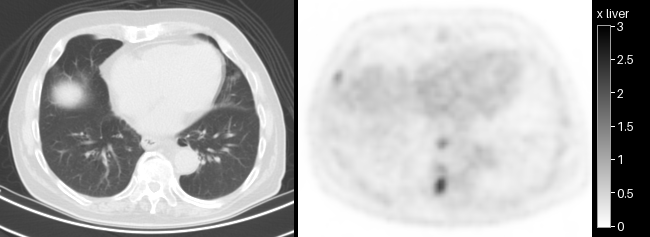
18F-FDG PET/CT, axial slice (lung window); CT on the left, PET in inverted gray scale on the right.
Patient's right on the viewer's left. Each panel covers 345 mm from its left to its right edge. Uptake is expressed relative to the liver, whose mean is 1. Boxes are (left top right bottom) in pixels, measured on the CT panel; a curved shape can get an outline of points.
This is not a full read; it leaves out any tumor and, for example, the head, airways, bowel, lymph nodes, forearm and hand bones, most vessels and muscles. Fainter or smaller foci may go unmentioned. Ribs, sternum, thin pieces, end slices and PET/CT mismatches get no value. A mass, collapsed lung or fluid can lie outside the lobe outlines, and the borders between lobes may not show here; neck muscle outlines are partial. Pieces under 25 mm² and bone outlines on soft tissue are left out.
The slice passes through the chest.
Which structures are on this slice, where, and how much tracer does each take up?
| Structure | Location | Uptake |
|---|---|---|
| lower lobe of the left lung | (176 108 258 199) | about 0.2 x liver |
| lower lobe of the right lung | (39 104 143 196) and (39 103 52 123) | about 0.3 x liver |
| middle lobe of the right lung | (39 35 121 134) | about 0.3 x liver |
| upper lobe of the left lung | outline 195,33 212,37 221,52 241,69 251,90 253,107 211,109 224,76 225,60 219,49 210,41 198,38 | about 0.2 x liver |
| heart muscle | outline 199,45 209,47 219,58 220,83 214,97 203,110 184,117 182,114 196,105 212,84 215,68 213,59 207,52 201,50 191,54 161,97 156,90 175,61 186,51 | - |
| left atrium | (139 101 179 133) | about 0.6 x liver |
| right atrium | (108 61 154 115) | about 0.7 x liver |
| left ventricle | (162 51 214 114) | about 0.6 x liver |
| right ventricle | (130 44 191 90) | about 0.5 x liver |
| aorta | (175 149 198 173) | about 0.6 x liver |
| left paraspinal muscles | (157 202 194 216) | about 0.3 x liver |
| right paraspinal muscles | (110 200 148 211) | - |
| sternum | (129 27 153 41) | - |
| vertebrae (parts of two levels) | (129 159 176 205) and (148 196 158 212) | about 0.9 x liver |
| right ribs | (33 82 41 103) and (33 121 38 140) and (36 150 47 173) and (59 182 90 204) and (116 185 132 199) | - |
| left ribs | (246 72 257 92) and (258 107 265 127) and (258 138 264 157) and (242 168 258 191) and outline 175,180 179,188 190,197 202,201 213,201 220,205 206,207 182,199 172,188 | - |